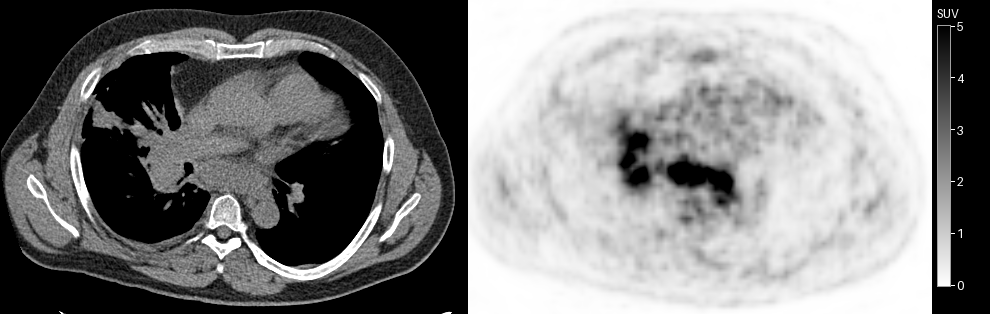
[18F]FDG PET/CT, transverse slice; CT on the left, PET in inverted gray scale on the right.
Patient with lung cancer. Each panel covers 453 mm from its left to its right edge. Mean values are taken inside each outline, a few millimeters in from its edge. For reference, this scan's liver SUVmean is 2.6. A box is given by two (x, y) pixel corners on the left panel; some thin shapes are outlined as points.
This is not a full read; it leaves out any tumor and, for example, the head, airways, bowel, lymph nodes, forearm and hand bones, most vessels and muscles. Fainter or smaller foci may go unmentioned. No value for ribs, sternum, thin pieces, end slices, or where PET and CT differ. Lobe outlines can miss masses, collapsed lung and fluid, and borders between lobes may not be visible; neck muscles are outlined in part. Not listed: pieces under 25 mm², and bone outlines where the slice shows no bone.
Chest.
Lower lobe of the left lung, (257, 174)-(379, 264), mean SUV 0.6, well below the liver. The lower lobe of the right lung is at (81, 141)-(208, 241), mean SUV 0.7, well below the liver. The middle lobe of the right lung is at (83, 53)-(185, 143) and (121, 139)-(142, 154) and (114, 128)-(122, 139) and (124, 131)-(131, 136), mean SUV 0.6, well below the liver. Upper lobe of the left lung (277, 53)-(382, 184): mean SUV 0.5, well below the liver. Heart muscle at (309, 110)-(342, 138). The left atrium is at (214, 162)-(240, 183). Right ventricle, (254, 71)-(331, 118), mean SUV 1.7, below the liver. The aorta is at (215, 87)-(263, 127) and (252, 201)-(279, 227), mean SUV 2.0, below the liver. The pulmonary artery is at (186, 134)-(240, 158) and (275, 110)-(296, 123) and (294, 190)-(302, 201), mean SUV 2.0, below the liver. Left paraspinal muscles (226, 251)-(267, 284): mean SUV 1.1. Right paraspinal muscles (172, 247)-(214, 275): mean SUV 0.8. The left scapula is at outline (415, 194) (419, 195) (417, 203) (400, 219) (391, 234) (382, 239) (391, 226) (396, 213). The right scapula is at outline (31, 175) (44, 189) (51, 209) (76, 230) (76, 235) (55, 218) (42, 198) (31, 192) (27, 185), mean SUV 1.8. Sternum at (217, 41)-(262, 57). The vertebrae (parts of two levels) are at (209, 196)-(240, 230) and outline (208, 236) (220, 244) (228, 244) (229, 242) (239, 242) (240, 244) (220, 257) (216, 250) (201, 241) and (217, 264)-(222, 270), mean SUV 2.5. Right ribs: (129, 45)-(143, 52) and (80, 71)-(99, 100) and outline (74, 148) (79, 156) (80, 172) (88, 193) (86, 204) (93, 221) (81, 203) (72, 175) (71, 157) and (185, 236)-(197, 245). The left ribs are at (360, 74)-(380, 103) and (383, 139)-(393, 172) and outline (377, 207) (379, 212) (373, 226) (350, 257) (316, 278) (288, 277) (264, 266) (241, 234) (245, 228) (246, 236) (284, 267) (310, 270) (339, 256).
An area of increased uptake lies in the chest, right of the midline, covering (150, 120)-(183, 187); peak above the display maximum of SUV 5. Increased uptake in the chest, near the midline covers (198, 157)-(266, 204) (peak above the display maximum of SUV 5). A focus of increased uptake lies in the chest, right of the midline, at (188, 163)-(194, 170); SUV up to 4.0 here.